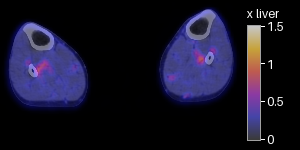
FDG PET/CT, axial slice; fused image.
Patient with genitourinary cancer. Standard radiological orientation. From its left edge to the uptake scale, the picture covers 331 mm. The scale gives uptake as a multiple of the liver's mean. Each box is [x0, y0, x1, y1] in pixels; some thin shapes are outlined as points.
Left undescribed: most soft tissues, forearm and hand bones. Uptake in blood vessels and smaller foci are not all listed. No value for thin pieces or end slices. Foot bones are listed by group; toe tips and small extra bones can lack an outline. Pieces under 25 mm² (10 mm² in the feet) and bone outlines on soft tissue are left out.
Lower legs.
Left fibula: [205, 52, 213, 63]. The right fibula is at [29, 64, 37, 76]. The left tibia is at [186, 9, 214, 40], mean uptake 0.1 times the liver's. The right tibia is at [24, 23, 53, 50], mean uptake 0.1 times the liver's.